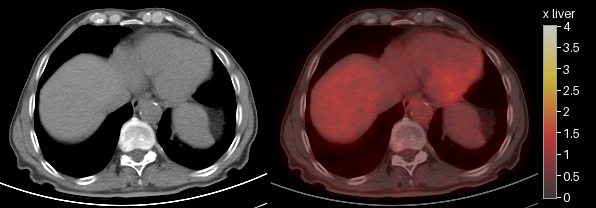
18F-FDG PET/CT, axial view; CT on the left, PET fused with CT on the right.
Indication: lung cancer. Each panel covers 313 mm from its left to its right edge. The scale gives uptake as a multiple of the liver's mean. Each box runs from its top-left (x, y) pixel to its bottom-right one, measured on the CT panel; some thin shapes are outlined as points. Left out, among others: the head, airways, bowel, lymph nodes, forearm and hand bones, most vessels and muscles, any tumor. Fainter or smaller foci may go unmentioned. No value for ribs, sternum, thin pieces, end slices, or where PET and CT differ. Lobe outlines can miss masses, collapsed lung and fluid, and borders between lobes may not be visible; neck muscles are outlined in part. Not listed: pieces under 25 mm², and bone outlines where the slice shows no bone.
Level of the lung bases and upper abdomen.
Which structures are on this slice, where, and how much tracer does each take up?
| Structure | Location | Uptake |
|---|---|---|
| liver | (39, 55) to (123, 140) | mean uptake on this slice 1.1 times the whole liver's mean |
| left lower lobe | outline (229, 93) (234, 93) (235, 100) (234, 137) (230, 145) (211, 163) (202, 167) (191, 167) (171, 158) (158, 138) (159, 124) (164, 113) (169, 132) (168, 141) (191, 151) (211, 155) (213, 149) (223, 145) (228, 133) (226, 101) | - |
| right lower lobe | (35, 104) to (132, 177) | mean uptake 0.4 times the liver's |
| right middle lobe | outline (83, 25) (116, 25) (130, 31) (119, 37) (108, 53) (90, 49) (78, 50) (42, 79) (53, 52) | mean uptake 0.2 times the liver's |
| left upper lobe | (214, 57) to (234, 94) | - |
| spleen | (173, 106) to (213, 147) | mean uptake 0.7 times the liver's |
| myocardium | (153, 42) to (210, 100) | - |
| right atrium | (126, 71) to (137, 83) | - |
| left ventricle | (173, 48) to (204, 83) | - |
| right ventricle | (126, 33) to (187, 79) | mean uptake 0.8 times the liver's |
| aorta | (139, 101) to (162, 122) | mean uptake 0.8 times the liver's |
| inferior vena cava | (107, 89) to (129, 110) | mean uptake 0.7 times the liver's |
| left deep back muscles | (144, 165) to (183, 184) | mean uptake 0.3 times the liver's |
| right deep back muscles | (99, 169) to (135, 187) | mean uptake 0.3 times the liver's |
| sternum | (123, 20) to (139, 23) | - |
| vertebrae (parts of two levels) | (119, 119) to (154, 151) and (145, 151) to (154, 157) and outline (154, 155) (154, 159) (144, 165) (140, 174) (130, 165) (121, 164) (121, 160) (124, 158) (139, 163) | - |
| right ribs | (36, 57) to (47, 78) and (30, 96) to (34, 116) and (31, 132) to (39, 151) and (43, 162) to (59, 177) and (79, 176) to (96, 183) | - |
| left ribs | (217, 51) to (228, 66) and (232, 77) to (238, 93) and (236, 107) to (240, 124) and (227, 137) to (238, 157) and (192, 166) to (214, 176) | - |